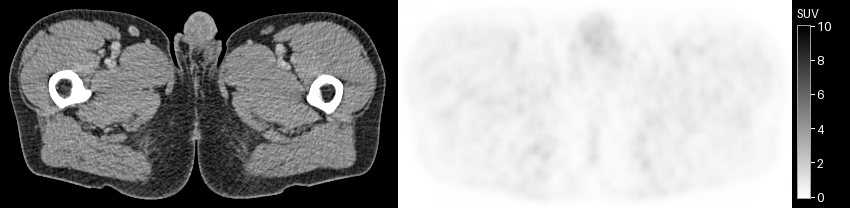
[18F]FDG PET/CT, axial view; left: CT; right: PET, darker meaning more uptake.
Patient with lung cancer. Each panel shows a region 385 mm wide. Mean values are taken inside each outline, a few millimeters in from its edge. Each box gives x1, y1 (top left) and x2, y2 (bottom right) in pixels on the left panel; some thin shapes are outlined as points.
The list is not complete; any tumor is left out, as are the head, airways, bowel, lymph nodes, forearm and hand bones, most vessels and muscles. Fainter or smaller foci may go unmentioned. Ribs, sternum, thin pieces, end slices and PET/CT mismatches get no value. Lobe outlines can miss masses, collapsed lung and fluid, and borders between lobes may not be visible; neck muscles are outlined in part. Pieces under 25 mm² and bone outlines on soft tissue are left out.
Level of the upper thighs, below the pelvic bones.
The left gluteus maximus is at x1=254 y1=122 x2=351 y2=173, mean SUV 0.5. Right gluteus maximus, x1=43 y1=120 x2=147 y2=176, mean SUV 0.6. Left femur, x1=307 y1=74 x2=342 y2=113, mean SUV 0.7. The right femur is at x1=49 y1=70 x2=90 y2=107, mean SUV 0.8.